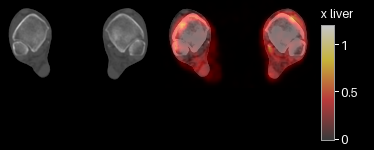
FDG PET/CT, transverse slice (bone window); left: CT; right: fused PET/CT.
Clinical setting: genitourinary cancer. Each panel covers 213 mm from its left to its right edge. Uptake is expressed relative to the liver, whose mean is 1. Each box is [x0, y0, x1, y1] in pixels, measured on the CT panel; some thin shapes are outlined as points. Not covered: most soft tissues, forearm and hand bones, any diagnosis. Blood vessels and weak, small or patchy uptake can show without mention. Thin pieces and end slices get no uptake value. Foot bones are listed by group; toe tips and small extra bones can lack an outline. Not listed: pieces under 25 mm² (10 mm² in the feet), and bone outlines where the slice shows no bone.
Lower legs.
On this slice:
Left fibula: [128, 40, 145, 55]; mean uptake 0.1 times the liver's
Right fibula: [12, 41, 28, 55]; mean uptake 0.3 times the liver's
Left tibia: [106, 13, 143, 52]; mean uptake 0.1 times the liver's
Right tibia: [12, 13, 48, 51]; mean uptake 0.2 times the liver's